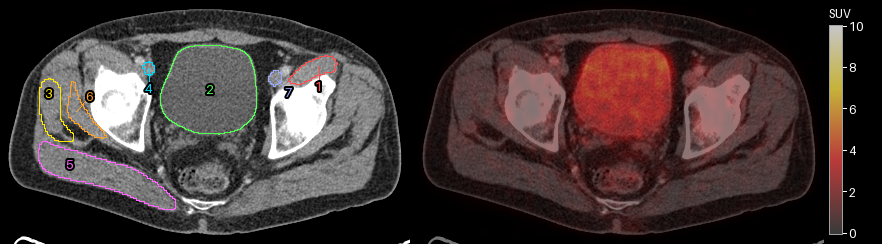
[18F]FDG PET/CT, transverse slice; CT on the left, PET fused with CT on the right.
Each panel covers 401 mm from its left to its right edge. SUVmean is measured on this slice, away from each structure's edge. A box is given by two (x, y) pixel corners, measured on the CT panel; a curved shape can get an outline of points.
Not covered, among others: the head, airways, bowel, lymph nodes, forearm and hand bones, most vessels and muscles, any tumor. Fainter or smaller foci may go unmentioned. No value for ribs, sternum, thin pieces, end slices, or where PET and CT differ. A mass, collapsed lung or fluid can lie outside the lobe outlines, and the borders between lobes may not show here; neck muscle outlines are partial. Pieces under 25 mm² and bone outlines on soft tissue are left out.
Pelvis.
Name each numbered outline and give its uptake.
1: left iliopsoas muscle, mean SUV 0.9
2: bladder, SUV up to 5.0 here
3: right gluteus medius, mean SUV 0.7
4: right external iliac or femoral vein
5: right gluteus maximus, mean SUV 0.6
6: right gluteus minimus, mean SUV 0.9
7: left external iliac or femoral vein
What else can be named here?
Left external iliac or femoral artery: (281, 65)-(290, 75)
Right external iliac or femoral artery: (134, 56)-(144, 64)
Left gluteus maximus: (230, 155)-(372, 214); mean SUV 0.5
Left gluteus medius: (328, 82)-(378, 158); mean SUV 0.7
Left gluteus minimus: outline (341, 78) (351, 82) (352, 108) (346, 126) (321, 148) (305, 151) (332, 118); mean SUV 0.7
Right iliopsoas muscle: (85, 44)-(138, 72); mean SUV 0.9
Left iliac bone and acetabulum: (268, 75)-(334, 158); mean SUV 1.3
Right iliac bone and acetabulum: (91, 65)-(150, 151); mean SUV 1.0
Sacrum: (184, 198)-(223, 212)
Right femur: (105, 93)-(119, 110)
On PET there is increased uptake at (171, 64)-(185, 71), (213, 52)-(253, 72) and (213, 71)-(222, 77), in or next to the bladder (brightest of these: SUV up to 5.0 here).